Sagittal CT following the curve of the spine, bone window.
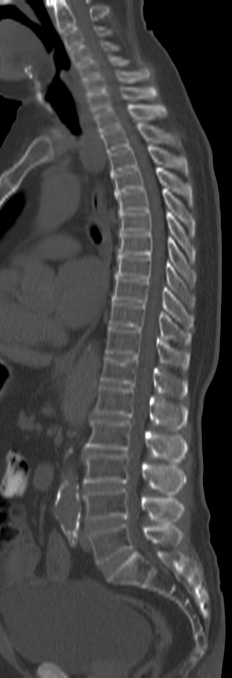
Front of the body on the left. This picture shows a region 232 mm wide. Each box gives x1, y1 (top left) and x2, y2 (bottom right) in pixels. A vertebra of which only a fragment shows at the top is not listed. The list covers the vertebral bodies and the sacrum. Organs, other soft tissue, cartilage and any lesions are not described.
C2: x1=53 y1=0 x2=74 y2=32 (cut by the top edge). C3: x1=64 y1=29 x2=83 y2=46. The C4 vertebra is at x1=70 y1=47 x2=89 y2=64. C5: x1=80 y1=62 x2=98 y2=77. C6: x1=85 y1=78 x2=104 y2=92. C7 at x1=90 y1=93 x2=110 y2=109. T1 at x1=97 y1=111 x2=116 y2=129. T2 at x1=102 y1=129 x2=127 y2=149. The T3 vertebra is at x1=109 y1=150 x2=135 y2=170. T4 at x1=114 y1=171 x2=141 y2=191. T5: x1=119 y1=190 x2=147 y2=211. T6: x1=122 y1=213 x2=151 y2=231. The T7 vertebra is at x1=120 y1=234 x2=152 y2=254. T8 at x1=119 y1=258 x2=151 y2=278. T9: x1=114 y1=279 x2=147 y2=302. The T10 vertebra is at x1=111 y1=303 x2=144 y2=327. The T11 vertebra is at x1=106 y1=330 x2=140 y2=353. The T12 vertebra is at x1=102 y1=357 x2=137 y2=383. L1: x1=97 y1=387 x2=133 y2=415. The L2 vertebra is at x1=89 y1=420 x2=130 y2=449. L3 at x1=87 y1=454 x2=128 y2=482. The L4 vertebra is at x1=85 y1=489 x2=127 y2=518. L5 at x1=90 y1=525 x2=130 y2=561. The sacrum and coccyx are at x1=108 y1=549 x2=210 y2=668.